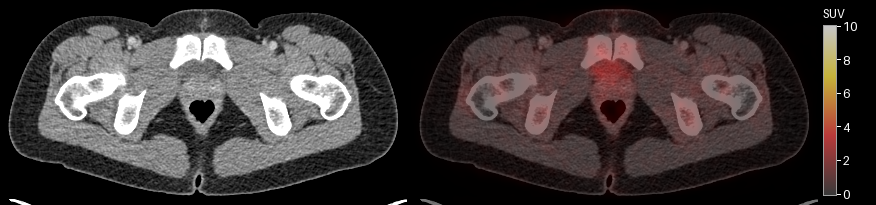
18F-FDG PET/CT, axial slice; CT on the left, PET fused with CT on the right.
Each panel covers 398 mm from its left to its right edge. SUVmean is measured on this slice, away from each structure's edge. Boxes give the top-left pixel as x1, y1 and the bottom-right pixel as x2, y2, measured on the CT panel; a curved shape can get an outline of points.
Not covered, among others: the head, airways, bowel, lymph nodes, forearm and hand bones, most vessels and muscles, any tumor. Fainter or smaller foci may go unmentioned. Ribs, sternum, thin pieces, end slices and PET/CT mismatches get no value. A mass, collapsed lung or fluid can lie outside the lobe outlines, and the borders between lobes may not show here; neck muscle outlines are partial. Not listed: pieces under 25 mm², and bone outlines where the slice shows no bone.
The slice passes through the pelvis.
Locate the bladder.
At x1=187 y1=63 x2=213 y2=72.
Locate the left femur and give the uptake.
At x1=288 y1=74 x2=350 y2=119; mean SUV 0.5.
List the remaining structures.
Left gluteus maximus: outline 350,113 359,119 359,129 342,143 240,174 223,175 219,172 219,152 232,142 274,144 316,125 339,122; mean SUV 0.4
Right femoral artery: x1=129 y1=38 x2=135 y2=44
Right pubis: x1=170 y1=35 x2=200 y2=67; mean SUV 1.7
Right ischium: x1=115 y1=90 x2=145 y2=134; mean SUV 1.1
Right iliopsoas muscle: x1=93 y1=41 x2=125 y2=64; mean SUV 0.7
Left ischium: x1=261 y1=93 x2=291 y2=135; mean SUV 1.3
Left iliopsoas muscle: x1=286 y1=45 x2=312 y2=69; mean SUV 0.7
Right femur: x1=55 y1=70 x2=126 y2=120; mean SUV 0.5
Right gluteus maximus: outline 47,115 57,116 70,124 91,125 121,141 177,145 183,156 182,172 163,174 80,144 50,137 42,127; mean SUV 0.4
Left pubis: x1=203 y1=35 x2=231 y2=69; mean SUV 1.6